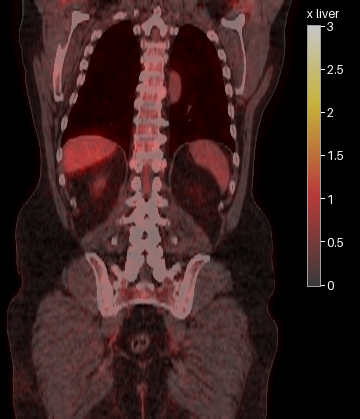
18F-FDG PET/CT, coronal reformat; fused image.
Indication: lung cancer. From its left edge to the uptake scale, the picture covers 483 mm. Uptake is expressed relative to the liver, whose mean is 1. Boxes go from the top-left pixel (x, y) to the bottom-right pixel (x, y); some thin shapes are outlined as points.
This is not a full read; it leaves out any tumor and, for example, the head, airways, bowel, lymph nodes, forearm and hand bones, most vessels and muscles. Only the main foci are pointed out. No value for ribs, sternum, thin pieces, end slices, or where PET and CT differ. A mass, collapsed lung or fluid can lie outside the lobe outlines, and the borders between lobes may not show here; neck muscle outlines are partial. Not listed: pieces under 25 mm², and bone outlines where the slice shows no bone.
The plane lies in the back part of the trunk.
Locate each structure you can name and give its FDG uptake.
Structures:
- Right kidney: (94, 178) to (104, 190)
- Liver: (63, 134) to (115, 171); mean uptake on this slice 0.9 times the whole liver's mean
- Lower lobe of the left lung: (170, 41) to (234, 152); about 0.2 x liver
- Lower lobe of the right lung: (62, 47) to (139, 152); about 0.2 x liver
- Upper lobe of the left lung: (176, 25) to (213, 49); about 0.3 x liver
- Upper lobe of the right lung: (91, 22) to (136, 62); about 0.2 x liver
- Spleen: (189, 141) to (229, 193); about 0.6 x liver
- Aorta: (169, 69) to (181, 102)
- Left paraspinal muscles: (162, 0) to (180, 21) and (169, 247) to (178, 249); about 0.3 x liver
- Right paraspinal muscles: (135, 0) to (154, 21); about 0.3 x liver
- Left gluteus maximus: (171, 300) to (248, 418); about 0.2 x liver
- Right gluteus maximus: (34, 294) to (111, 418); about 0.2 x liver
- Left gluteus medius: (195, 263) to (229, 305); about 0.2 x liver
- Right gluteus medius: (61, 256) to (96, 305); about 0.3 x liver
- Left iliac bone: (176, 256) to (209, 318); about 0.4 x liver
- Right iliac bone: (86, 253) to (112, 315); about 0.5 x liver
- Sacrum: (111, 266) to (180, 315); about 0.5 x liver
- Left scapula: outline (239, 13) (243, 13) (243, 15) (244, 16) (244, 21) (243, 22) (242, 27) (241, 28) (241, 37) (242, 38) (242, 43) (243, 44) (243, 52) (245, 56) (245, 74) (244, 75) (244, 80) (243, 81) (243, 90) (242, 91) (242, 93) (236, 93) (236, 88) (240, 88) (241, 87) (241, 84) (242, 83) (243, 78) (244, 77) (244, 53) (243, 52) (242, 47) (241, 46) (241, 41) (239, 37) (239, 34) (238, 33) (238, 31) (237, 30) (235, 30) (235, 28) (234, 27) (225, 27) (225, 25) (224, 24) (222, 24) (222, 22) (232, 22) (233, 21) (233, 19) (236, 19) (237, 18) (237, 16) (239, 15); about 0.2 x liver
- Right scapula: outline (75, 6) (80, 13) (86, 13) (88, 18) (85, 21) (78, 21) (74, 30) (71, 31) (60, 72) (62, 99) (56, 99) (53, 90) (53, 69) (56, 53) (59, 44) (64, 47) (67, 43) (72, 21) (72, 9); about 0.3 x liver
- Vertebrae (parts of 16 levels): (154, 6) to (160, 18) and (135, 9) to (139, 18) and (145, 16) to (164, 27) and (143, 25) to (150, 33) and (159, 25) to (166, 37) and (145, 44) to (164, 58) and (143, 59) to (163, 74) and (141, 75) to (164, 90) and (138, 91) to (162, 105) and (135, 106) to (162, 121) and (135, 122) to (161, 140) and (133, 141) to (162, 155) and (132, 156) to (161, 171) and (132, 178) to (139, 190) and (153, 178) to (161, 190) and (127, 191) to (167, 221) and outline (133, 209) (136, 209) (137, 222) (142, 222) (143, 219) (148, 219) (149, 222) (152, 222) (155, 209) (157, 209) (158, 218) (169, 219) (172, 224) (157, 224) (156, 221) (153, 225) (151, 240) (148, 237) (147, 230) (143, 230) (139, 240) (136, 240) (136, 222) (128, 221) (127, 224) (119, 224) (118, 221) (121, 216) (131, 216) and (129, 228) to (159, 259) and (112, 238) to (117, 243) and (171, 238) to (176, 243) and (127, 247) to (143, 268) and (147, 247) to (161, 268); about 0.6 x liver
- Right ribs: (114, 13) to (125, 18) and (134, 25) to (140, 33) and (91, 31) to (99, 40) and (140, 41) to (145, 46) and (84, 47) to (91, 55) and (141, 56) to (142, 62) and (80, 63) to (86, 68) and (77, 75) to (83, 83) and (70, 94) to (76, 105) and (61, 119) to (66, 130) and (56, 147) to (60, 162) and (59, 175) to (63, 183) and (70, 200) to (75, 205)
- Left ribs: (170, 28) to (177, 33) and (208, 31) to (217, 43) and (165, 41) to (169, 46) and (218, 50) to (225, 62) and (223, 69) to (229, 77) and (226, 84) to (232, 96) and (228, 106) to (233, 118) and (230, 125) to (234, 137) and (234, 153) to (238, 165) and (162, 163) to (165, 168) and (230, 181) to (234, 193) and (219, 203) to (222, 208)